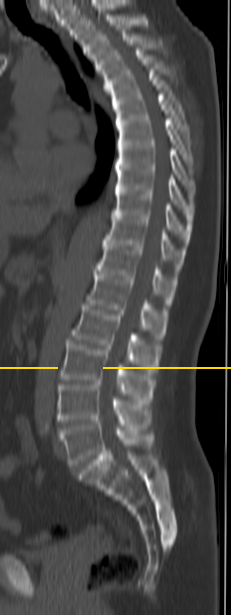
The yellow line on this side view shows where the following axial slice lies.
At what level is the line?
The slice is at L3.
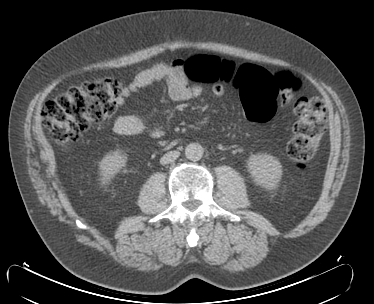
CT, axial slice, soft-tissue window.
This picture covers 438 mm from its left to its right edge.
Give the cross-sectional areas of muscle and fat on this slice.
Subcutaneous fat: 320 cm²
Skeletal muscle: 237 cm², mean density 3 HU
Visceral fat: 312 cm², mean density -100 HU